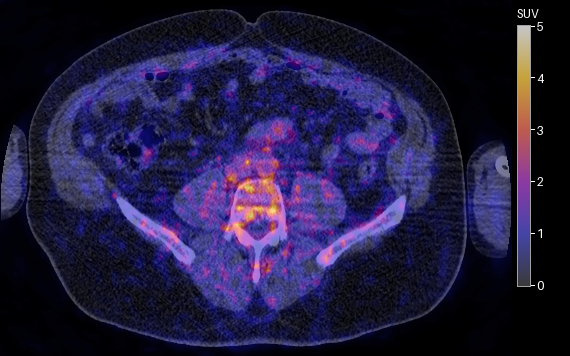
FDG PET/CT, transverse slice; PET fused with CT.
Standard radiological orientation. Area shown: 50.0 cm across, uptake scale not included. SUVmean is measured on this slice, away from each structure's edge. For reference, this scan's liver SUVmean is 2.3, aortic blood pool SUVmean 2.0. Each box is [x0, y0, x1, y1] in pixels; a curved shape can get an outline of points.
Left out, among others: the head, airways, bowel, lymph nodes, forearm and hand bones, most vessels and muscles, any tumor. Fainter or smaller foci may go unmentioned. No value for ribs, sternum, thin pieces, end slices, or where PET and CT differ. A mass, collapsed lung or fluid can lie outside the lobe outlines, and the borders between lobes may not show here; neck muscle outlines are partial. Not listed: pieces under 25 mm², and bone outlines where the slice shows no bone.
Lower abdomen, at the iliac crests.
Structures:
- Left common iliac artery: [260, 160, 271, 171]
- Right common iliac artery: [234, 152, 260, 166]; SUVmean 2.0, similar to the liver
- Left deep back muscles: [264, 244, 316, 305]; SUVmean 1.0
- Right deep back muscles: [195, 243, 251, 306]; SUVmean 1.1
- Left gluteus medius: [354, 235, 387, 252]
- Right gluteus medius: [134, 230, 165, 252]
- Left psoas: [291, 175, 342, 228]; SUVmean 1.2
- Right psoas: [175, 170, 227, 226]; SUVmean 1.3
- Left ilium: outline 400,195 405,195 405,206 399,222 352,243 327,266 318,266 317,255 321,250 379,217; SUVmean 1.5
- Right ilium: outline 117,197 144,217 170,230 193,250 194,259 190,266 181,262 162,240 127,219 118,206; SUVmean 1.4
- Vertebra: [224, 180, 285, 282]; SUVmean 2.6